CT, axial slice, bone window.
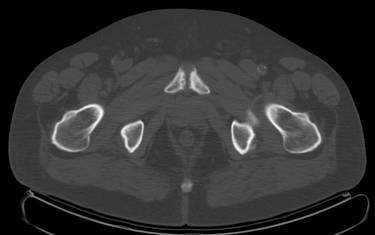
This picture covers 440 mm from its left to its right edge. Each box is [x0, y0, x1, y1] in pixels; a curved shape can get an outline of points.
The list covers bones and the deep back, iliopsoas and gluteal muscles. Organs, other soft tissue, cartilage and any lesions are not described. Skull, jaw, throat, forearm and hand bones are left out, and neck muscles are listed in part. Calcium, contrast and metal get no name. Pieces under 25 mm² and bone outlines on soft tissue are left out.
The slice passes through the pelvis.
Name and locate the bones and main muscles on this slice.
Left ischium at [231, 118, 256, 154]. The left pubis is at [189, 68, 209, 95]. The right ischium is at [120, 120, 143, 152]. Right pubis: [164, 68, 185, 93]. Coccyx or lowest sacrum at [182, 180, 191, 191]. Left femur at [264, 101, 321, 153]. Right femur at [51, 103, 105, 152]. Left gluteus maximus at [208, 152, 332, 205]. Right gluteus maximus at [44, 156, 165, 199]. The left iliopsoas muscle is at [275, 76, 296, 104]. Right iliopsoas muscle: [78, 74, 101, 98].